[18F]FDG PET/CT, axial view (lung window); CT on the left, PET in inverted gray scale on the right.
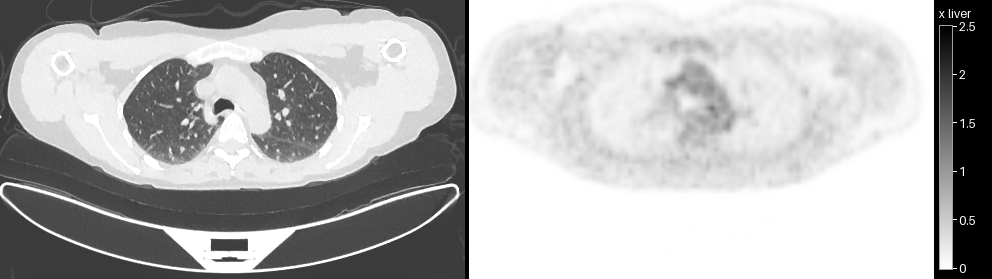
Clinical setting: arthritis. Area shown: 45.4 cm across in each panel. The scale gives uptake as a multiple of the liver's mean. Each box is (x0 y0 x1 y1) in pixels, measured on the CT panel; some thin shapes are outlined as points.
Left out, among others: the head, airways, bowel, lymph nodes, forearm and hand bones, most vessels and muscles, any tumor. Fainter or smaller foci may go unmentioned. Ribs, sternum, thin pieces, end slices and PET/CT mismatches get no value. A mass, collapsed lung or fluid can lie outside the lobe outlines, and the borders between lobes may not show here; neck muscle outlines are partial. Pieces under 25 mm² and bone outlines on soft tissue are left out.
Chest.
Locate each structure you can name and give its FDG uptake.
[{"structure": "left lower lobe", "location": "(252 134 317 163)"}, {"structure": "left upper lobe", "location": "(251 51 337 149)", "uptake": "mean uptake 0.2 times the liver's"}, {"structure": "right upper lobe", "location": "(123 57 221 165)", "uptake": "mean uptake 0.2 times the liver's"}, {"structure": "aorta", "location": "(214 66 270 134)", "uptake": "mean uptake 0.9 times the liver's"}, {"structure": "left deep back muscles", "location": "(237 158 266 177)", "uptake": "mean uptake 0.4 times the liver's"}, {"structure": "right deep back muscles", "location": "(197 158 229 177)", "uptake": "mean uptake 0.4 times the liver's"}, {"structure": "left humerus", "location": "(383 38 406 62)", "uptake": "mean uptake 0.3 times the liver's"}, {"structure": "right humerus", "location": "(51 51 73 74)", "uptake": "mean uptake 0.3 times the liver's"}, {"structure": "left scapula", "location": "(328 118 368 168)"}, {"structure": "right scapula", "location": "outline 85,115 89,117 95,115 98,118 99,126 108,145 115,150 115,153 128,166 135,167 138,172 132,171 124,163 120,162 119,158 106,145 99,130 86,123"}, {"structure": "sternum", "location": "(196 42 249 59)"}, {"structure": "vertebra", "location": "(219 113 246 141) and (214 149 249 168)", "uptake": "mean uptake 0.7 times the liver's"}, {"structure": "right ribs", "location": "(136 65 150 80) and (117 104 123 118) and (124 130 132 146) and (144 155 163 169)"}, {"structure": "left ribs", "location": "(296 56 313 69) and (333 89 341 103) and (338 116 343 131) and (319 142 330 157) and (250 145 265 160)"}]